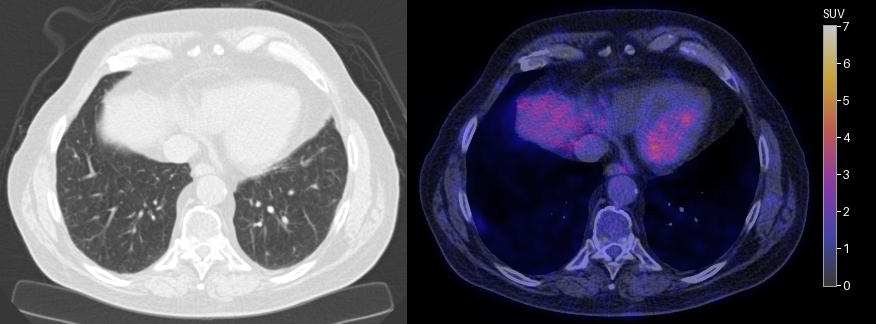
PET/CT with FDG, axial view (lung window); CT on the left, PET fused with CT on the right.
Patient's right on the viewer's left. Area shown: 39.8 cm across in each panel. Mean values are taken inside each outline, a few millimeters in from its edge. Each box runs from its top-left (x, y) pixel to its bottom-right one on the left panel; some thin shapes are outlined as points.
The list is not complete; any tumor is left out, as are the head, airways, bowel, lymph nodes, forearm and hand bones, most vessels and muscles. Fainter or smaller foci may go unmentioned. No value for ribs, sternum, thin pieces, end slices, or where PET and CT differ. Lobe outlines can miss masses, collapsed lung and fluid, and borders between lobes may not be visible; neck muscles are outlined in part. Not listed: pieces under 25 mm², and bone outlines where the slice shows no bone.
Level of the lung bases and upper abdomen.
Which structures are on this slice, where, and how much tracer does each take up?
| Structure | Location | Uptake |
|---|---|---|
| liver | (107, 95) to (166, 145) | SUVmean about 2.3 |
| left lower lobe | (233, 128) to (347, 270) | SUVmean about 0.3 |
| right lower lobe | (56, 103) to (192, 273) | SUVmean about 0.4 |
| right middle lobe | outline (124, 71) (130, 73) (104, 95) (100, 105) (79, 111) (102, 77) | - |
| left upper lobe | (322, 117) to (335, 127) | - |
| myocardium | (222, 88) to (301, 168) | SUVmean about 1.4 |
| right atrium | (173, 109) to (206, 137) | - |
| left ventricle | (236, 95) to (294, 154) | SUVmean about 2.4 |
| right ventricle | (194, 78) to (278, 131) | SUVmean about 0.9 |
| aorta | (196, 175) to (226, 205) | SUVmean about 1.5 |
| inferior vena cava | (164, 135) to (197, 162) | SUVmean about 1.5 |
| left deep back muscles | (207, 268) to (255, 294) | SUVmean about 0.7 |
| right deep back muscles | (147, 268) to (195, 293) | SUVmean about 0.7 |
| vertebrae (parts of two levels) | (182, 206) to (221, 259) and (193, 261) to (212, 277) | SUVmean about 1.3 |
| right ribs | (51, 118) to (64, 151) and (48, 192) to (60, 222) and outline (178, 241) (181, 242) (182, 248) (172, 265) (169, 268) (156, 270) (155, 266) and outline (87, 266) (107, 272) (119, 280) (130, 282) (126, 285) (111, 284) (91, 273) | - |
| left ribs | (310, 69) to (327, 91) and (348, 137) to (357, 171) and (335, 201) to (347, 231) and outline (225, 240) (249, 266) (249, 270) (236, 268) (223, 253) (221, 248) and (271, 263) to (312, 282) | - |